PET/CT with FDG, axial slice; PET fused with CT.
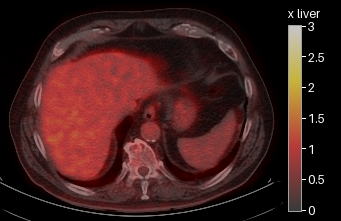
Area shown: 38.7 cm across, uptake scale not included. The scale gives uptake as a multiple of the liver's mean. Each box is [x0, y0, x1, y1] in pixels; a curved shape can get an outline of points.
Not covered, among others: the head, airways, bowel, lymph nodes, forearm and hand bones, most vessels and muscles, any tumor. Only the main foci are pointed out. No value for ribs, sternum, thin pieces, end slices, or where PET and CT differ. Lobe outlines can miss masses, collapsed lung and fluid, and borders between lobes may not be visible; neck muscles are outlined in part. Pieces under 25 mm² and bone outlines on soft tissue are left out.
Lower chest and upper abdomen.
Liver [38, 53, 161, 179]: here 1.0 times the whole liver's mean. The lower lobe of the left lung is at outline 237,144 236,153 228,164 209,176 182,179 174,174 167,164 167,161 183,172 196,175 220,164. Lower lobe of the right lung at outline 128,116 131,118 131,123 122,139 121,165 114,177 100,186 82,186 72,181 87,182 108,174 119,153 120,139 117,129. The spleen is at [177, 110, 235, 167], about 0.6 x liver. The stomach with its contents is at [172, 100, 195, 130]. Aorta [140, 122, 159, 141]: about 0.8 x liver. IVC, [117, 100, 135, 114], about 0.8 x liver. Left paraspinal muscles [149, 182, 183, 198]: about 0.3 x liver. Right paraspinal muscles, [106, 184, 140, 200], about 0.4 x liver. Vertebrae (parts of three levels) [125, 139, 162, 185] and [142, 181, 147, 194] and [143, 195, 147, 198]: about 0.7 x liver. Right ribs at [53, 48, 62, 56] and [35, 84, 41, 106] and [34, 133, 45, 157] and [117, 163, 127, 180] and [66, 184, 94, 195]. Left ribs: [224, 47, 236, 60] and [245, 78, 251, 96] and [243, 120, 250, 139] and [158, 162, 174, 179] and outline 227,167 231,168 226,175 214,184 204,188 206,183.